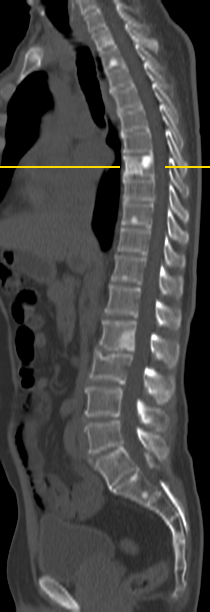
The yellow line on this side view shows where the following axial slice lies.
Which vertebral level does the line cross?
The line crosses the T8 vertebral body.
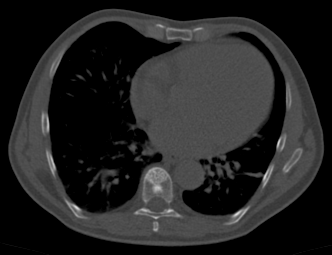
Transverse CT slice, bone window.
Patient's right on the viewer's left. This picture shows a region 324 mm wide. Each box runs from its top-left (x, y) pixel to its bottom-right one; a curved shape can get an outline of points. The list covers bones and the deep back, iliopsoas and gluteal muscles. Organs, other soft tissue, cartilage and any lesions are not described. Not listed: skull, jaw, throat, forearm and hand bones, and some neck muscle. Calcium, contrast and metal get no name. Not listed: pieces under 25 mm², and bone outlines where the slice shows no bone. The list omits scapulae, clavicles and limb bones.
| Structure | Location |
|---|---|
| part of T7 | (152, 222) to (157, 230) |
| T8 vertebra | (142, 168) to (173, 204) and (134, 208) to (184, 218) |
| left 5th rib | (287, 84) to (290, 110) |
| left 6th rib | (276, 135) to (286, 151) |
| left 7th rib | (261, 164) to (272, 190) |
| left 8th rib | (224, 206) to (249, 224) |
| right 5th rib | (50, 54) to (61, 77) |
| right 6th rib | (42, 112) to (49, 134) |
| right 7th rib | (47, 151) to (55, 177) |
| right 8th rib | (65, 200) to (87, 217) |
| sternum | (164, 27) to (193, 40) |
| left deep back muscles | (162, 218) to (204, 234) |
| right deep back muscles | (114, 217) to (150, 231) |